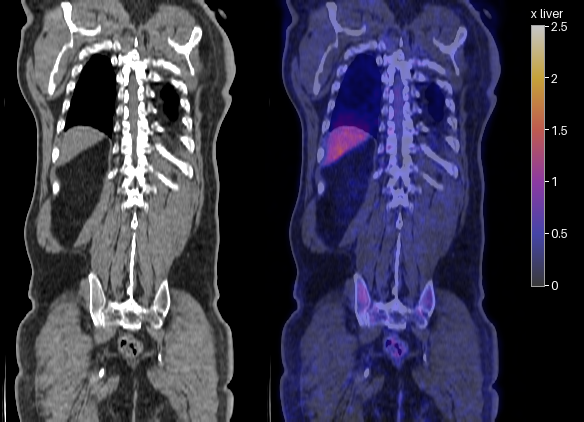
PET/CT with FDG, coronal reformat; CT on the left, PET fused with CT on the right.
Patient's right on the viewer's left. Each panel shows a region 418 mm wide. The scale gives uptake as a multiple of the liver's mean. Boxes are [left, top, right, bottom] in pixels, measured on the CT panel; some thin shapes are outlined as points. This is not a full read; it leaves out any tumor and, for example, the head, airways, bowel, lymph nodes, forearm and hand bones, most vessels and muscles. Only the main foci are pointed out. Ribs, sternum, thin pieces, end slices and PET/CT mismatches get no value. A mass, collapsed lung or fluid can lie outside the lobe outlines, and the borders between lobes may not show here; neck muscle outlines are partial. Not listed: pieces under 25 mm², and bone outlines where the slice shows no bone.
The plane lies in the back part of the trunk.
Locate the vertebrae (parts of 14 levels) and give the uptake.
At [135, 41, 136, 46] and [114, 41, 120, 49] and [124, 50, 139, 58] and [118, 56, 154, 74] and [124, 69, 128, 83] and [136, 72, 146, 83] and [137, 88, 142, 99] and [124, 91, 128, 102] and [138, 103, 147, 124] and [124, 106, 128, 118] and [137, 119, 151, 143] and [123, 122, 128, 137] and [121, 138, 131, 152] and [137, 138, 152, 155] and [121, 156, 151, 183] and [118, 178, 142, 205] and [143, 178, 155, 193] and [121, 203, 125, 208] and [145, 203, 147, 212] and [131, 213, 136, 227] and [132, 234, 134, 252] and [130, 253, 133, 271] and [129, 272, 132, 283]; mean uptake 0.5 times the liver's.
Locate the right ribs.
Outline 109,41 109,43 112,44 110,49 96,49 95,52 88,52 87,55 83,55 82,58 80,58 80,53 82,50 86,50 87,47 94,47 95,44 108,44 and [111, 56, 117, 65] and [72, 66, 80, 77] and [117, 72, 121, 87] and [67, 81, 74, 93] and [118, 91, 122, 99] and [62, 100, 68, 112] and [117, 103, 122, 115] and [57, 122, 63, 130] and [115, 122, 120, 130] and [113, 144, 117, 152] and [53, 150, 57, 162] and [109, 169, 115, 177] and [53, 181, 57, 193].
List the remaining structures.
Right gluteus medius: [77, 281, 86, 299]
Sacrum: [102, 291, 161, 327]; mean uptake 0.5 times the liver's
Left ilium: [154, 281, 169, 315]; mean uptake 0.6 times the liver's
Left lower lobe: [159, 81, 179, 130]
Right ischium: [99, 372, 101, 377]
Left deep back muscles: [135, 175, 188, 305] and [138, 34, 155, 58]; mean uptake 0.3 times the liver's
Right lower lobe: [65, 53, 115, 137]; mean uptake 0.4 times the liver's
Right scapula: outline 62,3 69,3 71,9 70,18 77,28 85,28 86,31 93,31 94,28 98,28 94,37 87,37 86,33 80,33 79,30 75,30 72,34 71,46 68,46 71,34 64,18 and outline 63,47 66,47 66,49 64,49 61,53 57,71 52,75 55,87 52,93 49,93 50,75 56,65 57,56
Right gluteus maximus: [37, 297, 90, 421] and [97, 384, 112, 396]; mean uptake 0.2 times the liver's
Left scapula: outline 194,28 200,28 201,33 199,40 192,47 188,56 193,69 192,74 186,56 182,52 177,52 175,47 171,46 170,41 173,44 178,44 179,47 184,47 185,44 189,43
Right deep back muscles: [91, 206, 130, 299] and [113, 28, 133, 52]; mean uptake 0.3 times the liver's
Right ilium: [89, 272, 104, 324]; mean uptake 0.7 times the liver's
Left gluteus maximus: [151, 291, 215, 421]; mean uptake 0.2 times the liver's
Left ribs: [156, 59, 178, 74] and [148, 72, 158, 80] and [173, 81, 186, 93] and [145, 88, 153, 96] and [181, 100, 189, 112] and [147, 103, 155, 112] and [184, 119, 191, 130] and [151, 122, 161, 130] and [183, 138, 193, 152] and [156, 144, 171, 158] and [177, 163, 192, 177] and outline 158,172 160,175 164,175 165,178 169,178 169,180 173,181 174,184 177,184 177,190 173,190 172,187 167,187 167,184 164,183 161,177 159,177
Liver: [57, 125, 103, 165]; here 1.1 times the whole liver's mean